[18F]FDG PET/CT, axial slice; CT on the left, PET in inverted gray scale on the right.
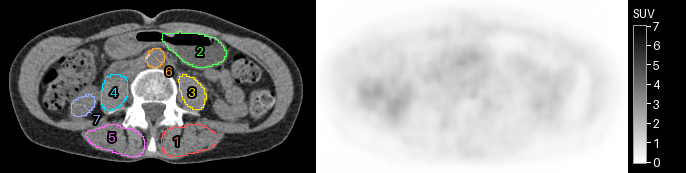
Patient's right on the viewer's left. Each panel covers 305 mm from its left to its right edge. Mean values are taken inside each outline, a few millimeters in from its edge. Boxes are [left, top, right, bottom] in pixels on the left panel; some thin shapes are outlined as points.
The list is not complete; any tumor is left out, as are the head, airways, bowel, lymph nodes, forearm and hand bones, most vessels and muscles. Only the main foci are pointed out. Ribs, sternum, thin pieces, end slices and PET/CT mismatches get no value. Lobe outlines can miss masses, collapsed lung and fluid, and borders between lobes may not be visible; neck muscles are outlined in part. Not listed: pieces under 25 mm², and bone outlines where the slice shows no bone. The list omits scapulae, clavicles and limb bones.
Abdominal level.
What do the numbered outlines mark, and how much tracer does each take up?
1: left deep back muscles, SUVmean about 0.7
2: stomach, SUVmean about 0.6
3: left psoas, SUVmean about 0.9
4: right psoas, SUVmean about 1.1
5: right deep back muscles, SUVmean about 0.6
6: aorta, SUVmean about 2.0
7: right kidney
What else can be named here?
Vertebrae (parts of two levels): [122, 70, 196, 126] and [133, 118, 145, 127] and [162, 118, 173, 124] and [148, 139, 155, 150]; SUVmean about 1.3